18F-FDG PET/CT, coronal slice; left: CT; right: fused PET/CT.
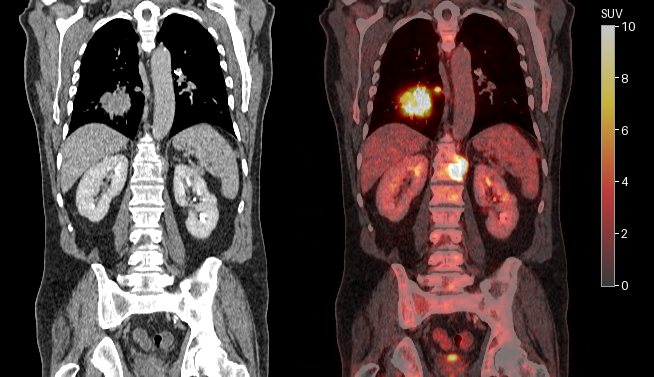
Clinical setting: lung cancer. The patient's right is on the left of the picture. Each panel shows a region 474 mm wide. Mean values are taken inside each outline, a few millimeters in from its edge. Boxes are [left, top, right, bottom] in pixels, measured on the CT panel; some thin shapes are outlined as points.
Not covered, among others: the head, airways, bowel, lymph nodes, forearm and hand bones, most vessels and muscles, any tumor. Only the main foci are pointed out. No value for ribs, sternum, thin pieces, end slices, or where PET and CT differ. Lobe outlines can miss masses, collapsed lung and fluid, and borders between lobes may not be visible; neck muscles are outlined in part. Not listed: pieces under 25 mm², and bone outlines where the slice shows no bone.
The plane lies in the back part of the trunk.
[{"structure": "right adrenal gland", "location": "[123, 146, 126, 149]"}, {"structure": "left kidney", "location": "[173, 163, 218, 237]", "uptake": "SUVmean about 2.9"}, {"structure": "right kidney", "location": "[75, 154, 127, 220]", "uptake": "SUVmean about 3.0"}, {"structure": "liver", "location": "[60, 124, 127, 192]", "uptake": "SUVmean about 2.1"}, {"structure": "left lower lobe", "location": "[169, 71, 234, 136] and [171, 62, 178, 78]", "uptake": "SUVmean about 0.5"}, {"structure": "right lower lobe", "location": "outline 136,69 141,87 137,83 132,87 128,87 125,83 120,83 117,80 113,85 98,91 93,98 95,99 95,104 92,107 97,119 95,117 81,125 79,123 77,127 68,132 73,113 73,101 81,79 98,79 99,81 119,79 130,75 and outline 140,94 142,96 141,112 131,138 128,134 125,134 122,128 120,130 119,127 112,127 112,124 114,118 117,120 121,118 123,120 124,118 123,128 126,131 128,130 127,118 131,114 135,115 132,109 135,110 and [132, 96, 138, 98] and [99, 114, 102, 119] and [107, 118, 110, 123]", "uptake": "SUVmean about 0.6"}, {"structure": "left upper lobe", "location": "[157, 15, 224, 89]", "uptake": "SUVmean about 0.5"}, {"structure": "right upper lobe", "location": "[80, 19, 138, 80]", "uptake": "SUVmean about 0.5"}, {"structure": "spleen", "location": "[172, 124, 238, 198]", "uptake": "SUVmean about 2.3"}, {"structure": "aorta", "location": "[151, 47, 174, 140]", "uptake": "SUVmean about 1.6"}, {"structure": "portal and splenic vein", "location": "[200, 161, 205, 166]"}, {"structure": "left deep back muscles", "location": "[151, 0, 164, 5]"}, {"structure": "right deep back muscles", "location": "[124, 0, 138, 7]"}, {"structure": "right gluteus maximus", "location": "[52, 319, 66, 352]", "uptake": "SUVmean about 0.5"}, {"structure": "left gluteus medius", "location": "[218, 268, 251, 357]", "uptake": "SUVmean about 0.6"}, {"structure": "right gluteus medius", "location": "[68, 270, 95, 329] and [62, 356, 66, 359]", "uptake": "SUVmean about 0.7"}, {"structure": "left gluteus minimus", "location": "outline 214,304 222,308 225,333 238,354 237,359 230,355 217,335 216,328 212,322 212,306", "uptake": "SUVmean about 0.7"}, {"structure": "left psoas", "location": "[164, 191, 182, 263]", "uptake": "SUVmean about 0.8"}, {"structure": "right psoas", "location": "[114, 189, 128, 250]", "uptake": "SUVmean about 0.7"}, {"structure": "left hip bone", "location": "[181, 257, 221, 376] and [186, 281, 189, 288]", "uptake": "SUVmean about 1.8"}, {"structure": "right hip bone", "location": "[91, 338, 122, 376] and [91, 263, 116, 327]", "uptake": "SUVmean about 2.0"}, {"structure": "sacrum", "location": "[109, 281, 186, 322]", "uptake": "SUVmean about 2.4"}, {"structure": "right clavicle", "location": "[79, 0, 86, 3]"}, {"structure": "left femur", "location": "[194, 347, 248, 376]", "uptake": "SUVmean about 0.8"}, {"structure": "right femur", "location": "[54, 362, 77, 376]", "uptake": "SUVmean about 0.5"}, {"structure": "left scapula", "location": "outline 207,0 232,0 235,4 235,23 242,39 250,77 246,110 242,110 242,75 229,26 224,16 213,8 208,7", "uptake": "SUVmean about 1.2"}, {"structure": "right scapula", "location": "outline 79,6 82,9 81,16 70,24 61,39 60,82 56,94 58,123 56,123 53,117 53,105 58,83 60,42 56,21 57,17 70,17 and [42, 0, 56, 5]", "uptake": "SUVmean about 1.0"}, {"structure": "vertebrae (parts of 12 levels)", "location": "[133, 2, 158, 12] and [133, 11, 158, 31] and [140, 32, 155, 44] and [143, 45, 153, 50] and [142, 135, 150, 140] and [134, 144, 156, 160] and [131, 163, 161, 181] and [129, 186, 163, 203] and [129, 208, 163, 226] and [129, 229, 160, 241] and [146, 244, 156, 247] and [128, 251, 161, 269] and [117, 274, 172, 290]", "uptake": "SUVmean about 3.1 away from the focus"}, {"structure": "right ribs", "location": "[112, 11, 130, 18] and [92, 17, 110, 31] and [79, 43, 84, 53] and [73, 62, 79, 70] and [73, 73, 78, 83] and [70, 86, 75, 97] and [68, 101, 72, 113] and [63, 124, 67, 138] and [57, 154, 60, 168] and [57, 195, 61, 205] and [68, 225, 70, 230]"}, {"structure": "left ribs", "location": "outline 167,9 192,11 197,17 199,17 200,22 192,16 179,14 178,12 170,12 166,16 162,16 and [208, 28, 216, 38] and [217, 45, 224, 55] and [220, 62, 225, 70] and [226, 77, 231, 87] and [228, 96, 232, 108] and [233, 122, 239, 140] and [242, 159, 246, 175] and [238, 203, 243, 211]"}]
Increased uptake in or close to the left kidney lies at [183, 176, 193, 185], [201, 193, 207, 200] and [202, 210, 205, 215]; brightest of these: peak SUV 5.7 in this picture. On PET there is increased uptake at [88, 184, 96, 188], [93, 176, 98, 181] and [109, 165, 122, 177], in or next to the right kidney (brightest of these: peak SUV 6.1 in this picture).
A focus of increased uptake lies at the edge of the spine, at [137, 150, 167, 181]; peak over SUV 10, where the scale ends. An area of increased uptake lies in the right lung field, in or next to the right lower lobe, covering [96, 83, 141, 119]; peak over SUV 10, where the scale ends.
Further areas of uptake in the abdomen or pelvis: [146, 354, 158, 361]; peak SUV 9.9 in this picture.